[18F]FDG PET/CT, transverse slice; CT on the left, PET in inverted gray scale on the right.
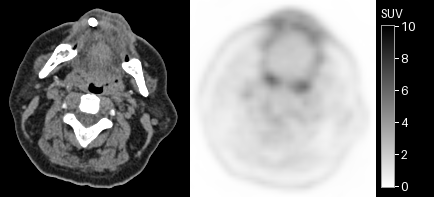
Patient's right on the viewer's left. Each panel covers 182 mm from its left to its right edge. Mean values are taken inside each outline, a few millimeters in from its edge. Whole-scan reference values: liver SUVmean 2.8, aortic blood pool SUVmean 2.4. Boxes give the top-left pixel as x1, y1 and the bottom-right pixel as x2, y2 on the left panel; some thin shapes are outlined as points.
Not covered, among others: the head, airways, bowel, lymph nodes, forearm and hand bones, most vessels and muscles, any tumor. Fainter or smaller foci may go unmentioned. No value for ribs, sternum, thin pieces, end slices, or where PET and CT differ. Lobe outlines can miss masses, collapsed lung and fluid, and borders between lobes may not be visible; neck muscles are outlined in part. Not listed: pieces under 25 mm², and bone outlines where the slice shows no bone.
Level of the upper cervical spine.
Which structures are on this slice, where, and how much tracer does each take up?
[{"structure": "cervical vertebra", "location": "x1=79 y1=95 x2=98 y2=112 and outline 70,113 86,129 103,118 111,126 101,129 83,146 73,127 64,120", "uptake": "SUVmean 2.0"}]
Focal uptake at the level of the upper neck, near the midline, in front of the spine, at x1=73 y1=73 x2=91 y2=86: peak SUV 5.8 in this picture. A focus of increased uptake lies at the level of the upper neck, left of the midline, in front of the spine, at x1=100 y1=80 x2=120 y2=92; peak SUV 5.6 in this picture. There is a focus of increased uptake at the level of the upper neck, over 4 cm in front of the spine (peak SUV 4.9 in this picture), at x1=80 y1=17 x2=129 y2=42.